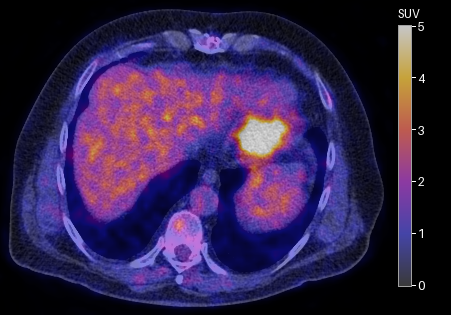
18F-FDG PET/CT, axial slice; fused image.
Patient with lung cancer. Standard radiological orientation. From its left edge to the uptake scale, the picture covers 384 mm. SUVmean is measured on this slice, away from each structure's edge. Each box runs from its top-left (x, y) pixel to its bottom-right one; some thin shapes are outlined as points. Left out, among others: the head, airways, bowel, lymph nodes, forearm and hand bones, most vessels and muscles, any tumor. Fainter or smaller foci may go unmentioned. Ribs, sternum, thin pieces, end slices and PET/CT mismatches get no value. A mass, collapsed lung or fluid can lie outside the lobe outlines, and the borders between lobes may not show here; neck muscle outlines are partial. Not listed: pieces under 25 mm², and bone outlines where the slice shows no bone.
Level of the lung bases and upper abdomen.
| Structure | Location | Uptake |
|---|---|---|
| liver | (73, 64) to (229, 217) | mean SUV 2.4 |
| lower lobe of the left lung | outline (313, 129) (320, 130) (326, 141) (326, 159) (320, 197) (309, 223) (283, 256) (266, 268) (253, 271) (231, 268) (217, 256) (211, 239) (219, 219) (220, 173) (246, 170) (246, 179) (232, 196) (236, 222) (245, 232) (267, 233) (284, 229) (301, 214) (314, 189) (317, 156) (307, 139) (307, 133) | mean SUV 0.7 |
| lower lobe of the right lung | outline (73, 121) (70, 143) (73, 185) (84, 209) (102, 223) (124, 220) (157, 176) (185, 161) (195, 161) (198, 166) (189, 191) (180, 195) (164, 212) (146, 245) (132, 256) (124, 259) (102, 256) (83, 240) (71, 219) (65, 166) and (76, 83) to (90, 115) | mean SUV 0.7 |
| spleen | (242, 163) to (303, 226) | mean SUV 2.2 |
| heart muscle | (239, 101) to (295, 163) | above the display maximum of SUV 5 |
| right ventricle | (242, 83) to (290, 111) | - |
| aorta | (190, 186) to (218, 216) | mean SUV 1.6 |
| IVC | (162, 146) to (196, 166) | mean SUV 2.0 |
| left paraspinal muscles | (185, 269) to (235, 291) | mean SUV 1.2 |
| right paraspinal muscles | (128, 264) to (172, 283) | mean SUV 1.4 |
| sternum | (196, 35) to (222, 52) | - |
| vertebrae (parts of three levels) | (164, 210) to (201, 259) and (167, 257) to (199, 271) and (176, 275) to (181, 283) | - |
| right ribs | (74, 61) to (96, 97) and (60, 124) to (67, 151) and (57, 167) to (64, 194) and (63, 217) to (92, 259) and outline (160, 238) (163, 239) (163, 247) (152, 261) (141, 266) (130, 266) (131, 262) (149, 253) | - |
| left ribs | (316, 75) to (330, 111) and (327, 143) to (333, 169) and (317, 187) to (329, 211) and (271, 235) to (307, 272) and (201, 243) to (224, 274) | - |